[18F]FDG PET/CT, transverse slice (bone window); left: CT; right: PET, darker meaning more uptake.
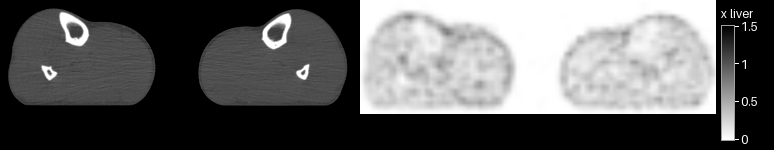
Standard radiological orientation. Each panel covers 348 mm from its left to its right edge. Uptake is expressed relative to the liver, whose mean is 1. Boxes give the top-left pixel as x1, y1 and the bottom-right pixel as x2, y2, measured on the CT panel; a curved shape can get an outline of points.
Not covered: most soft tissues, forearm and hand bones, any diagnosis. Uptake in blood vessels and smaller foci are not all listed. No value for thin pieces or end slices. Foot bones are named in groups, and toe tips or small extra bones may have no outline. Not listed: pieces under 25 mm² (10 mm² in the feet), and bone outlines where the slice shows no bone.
The slice passes through the lower legs.
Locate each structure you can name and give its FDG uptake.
Left fibula at x1=296 y1=64 x2=309 y2=80. The right fibula is at x1=41 y1=64 x2=57 y2=80. The left tibia is at x1=261 y1=13 x2=291 y2=50, mean uptake 0.2 times the liver's. Right tibia, x1=58 y1=11 x2=89 y2=47, mean uptake 0.3 times the liver's.